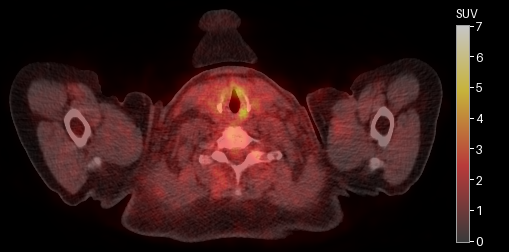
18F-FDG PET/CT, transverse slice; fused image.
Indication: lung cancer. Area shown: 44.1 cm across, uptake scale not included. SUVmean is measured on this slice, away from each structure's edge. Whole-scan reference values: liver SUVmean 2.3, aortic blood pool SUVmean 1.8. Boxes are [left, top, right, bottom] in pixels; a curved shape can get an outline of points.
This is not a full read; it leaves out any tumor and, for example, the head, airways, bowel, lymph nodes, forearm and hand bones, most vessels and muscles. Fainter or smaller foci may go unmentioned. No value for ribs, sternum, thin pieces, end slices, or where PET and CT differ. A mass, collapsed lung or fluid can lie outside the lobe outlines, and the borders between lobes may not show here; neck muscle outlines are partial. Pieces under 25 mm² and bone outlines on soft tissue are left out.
The slice passes through the lower neck.
Left deep back muscles (part) [244, 166, 269, 193]: SUVmean 1.6. Right deep back muscles (part) [202, 165, 231, 191]: SUVmean 2.2. Left humerus, [370, 107, 392, 148], SUVmean 0.7. The right humerus is at [65, 109, 90, 148], SUVmean 1.1. The left scapula is at [370, 158, 384, 170]. Right scapula at [87, 158, 100, 168]. Vertebrae (parts of two levels) [218, 128, 257, 148] and outline 253,151 269,154 271,160 269,162 262,162 261,160 247,165 238,175 238,179 233,166 241,165 247,155 and [213, 152, 226, 160] and [199, 155, 211, 164]: SUVmean 2.9. The left rib is at [271, 151, 281, 157].
There is a focus of increased uptake in the lower neck, near the midline, in front of the spine (peak SUV 5.0 in this picture), at [215, 82, 248, 119]. Focal uptake in the lower neck, left of the midline, in front of the spine, at [252, 102, 257, 108]: peak SUV 3.3 in this picture.